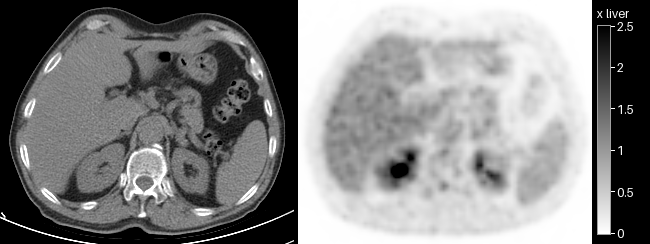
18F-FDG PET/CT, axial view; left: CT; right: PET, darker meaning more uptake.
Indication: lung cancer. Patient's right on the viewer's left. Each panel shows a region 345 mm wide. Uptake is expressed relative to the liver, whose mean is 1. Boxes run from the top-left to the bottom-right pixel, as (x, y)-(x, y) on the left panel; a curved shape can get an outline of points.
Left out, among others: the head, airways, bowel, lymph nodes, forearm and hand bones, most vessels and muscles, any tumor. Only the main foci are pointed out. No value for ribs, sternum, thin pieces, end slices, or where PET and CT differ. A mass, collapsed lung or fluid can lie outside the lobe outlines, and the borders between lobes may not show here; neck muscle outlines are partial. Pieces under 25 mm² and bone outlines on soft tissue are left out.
The slice passes through the abdomen.
Structures:
- Left adrenal gland: (175, 129)-(183, 144)
- Right adrenal gland: (117, 130)-(130, 138)
- Left kidney: (172, 148)-(207, 192); mean uptake 1.3 times the liver's
- Right kidney: (77, 143)-(124, 192); mean uptake 1.7 times the liver's
- Liver: (27, 33)-(207, 192); here 1.0 times the whole liver's mean
- Pancreas: (173, 87)-(203, 132); mean uptake 0.8 times the liver's
- Spleen: (216, 120)-(266, 204); mean uptake 0.8 times the liver's
- Stomach: (179, 54)-(217, 85) and (157, 51)-(171, 64); mean uptake 0.7 times the liver's
- Aorta: (139, 119)-(163, 144); mean uptake 0.9 times the liver's
- Inferior vena cava: (121, 114)-(138, 129)
- Portal and splenic vein: (108, 95)-(125, 104) and (189, 129)-(198, 145)
- Left deep back muscles: (148, 201)-(195, 226); mean uptake 0.3 times the liver's
- Right deep back muscles: (85, 197)-(136, 220); mean uptake 0.3 times the liver's
- Vertebrae (parts of two levels): (124, 149)-(166, 202) and (139, 212)-(144, 216); mean uptake 0.7 times the liver's
- Right ribs: (45, 57)-(59, 72) and (25, 99)-(34, 116) and (20, 146)-(28, 167) and (120, 175)-(125, 186) and (42, 188)-(57, 202) and (82, 202)-(95, 209)
- Left ribs: (265, 100)-(271, 115) and (269, 138)-(275, 154) and (164, 181)-(172, 195) and (239, 185)-(257, 203) and (194, 209)-(212, 215)
Increased uptake in or close to the left kidney lies at (179, 163)-(183, 167); peak uptake 2.3 times the liver's mean. Increased uptake in or close to the right kidney lies at (92, 152)-(116, 178); peak over 2.5 x liver, where the scale ends.